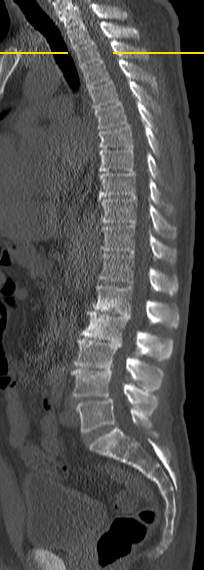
Sagittal CT along the spine; the yellow line, broken over the vertebra, marks the level of the next picture.
The line crosses the T3 vertebral body.
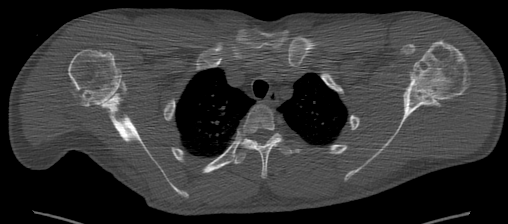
Transverse CT slice, bone window.
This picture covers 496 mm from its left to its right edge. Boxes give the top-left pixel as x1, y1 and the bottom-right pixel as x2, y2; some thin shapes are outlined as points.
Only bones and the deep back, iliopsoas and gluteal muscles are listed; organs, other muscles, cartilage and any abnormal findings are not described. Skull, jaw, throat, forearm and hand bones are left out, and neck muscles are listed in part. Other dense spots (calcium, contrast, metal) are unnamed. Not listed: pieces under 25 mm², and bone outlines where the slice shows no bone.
| Structure | Location |
|---|---|
| T3 vertebra | x1=244 y1=104 x2=273 y2=133 and outline 276,138 281,138 281,140 267,154 266,177 262,177 260,176 262,173 260,152 247,146 255,146 256,144 257,146 264,146 268,141 |
| part of T4 | x1=234 y1=152 x2=246 y2=163 and x1=279 y1=146 x2=292 y2=154 and x1=242 y1=140 x2=256 y2=146 and x1=270 y1=134 x2=279 y2=140 |
| left 1st rib | x1=320 y1=71 x2=343 y2=91 |
| left 2nd rib | x1=351 y1=115 x2=360 y2=130 |
| left 3rd rib | x1=330 y1=144 x2=347 y2=153 |
| right 1st rib | x1=196 y1=44 x2=221 y2=68 |
| right 2nd rib | x1=163 y1=98 x2=175 y2=119 |
| right 3rd rib | x1=171 y1=147 x2=181 y2=160 |
| right 4th rib | outline 239,131 244,135 232,161 209,173 202,173 207,164 233,143 |
| sternum | x1=237 y1=30 x2=290 y2=49 |
| left clavicle | x1=286 y1=36 x2=331 y2=66 |
| right clavicle | x1=229 y1=36 x2=243 y2=58 |
| left humerus | x1=411 y1=41 x2=468 y2=101 |
| right humerus | x1=68 y1=49 x2=122 y2=105 |
| left scapula | outline 410,70 418,88 440,105 417,108 380,153 345,179 350,170 365,163 398,127 403,115 402,93 and x1=401 y1=44 x2=415 y2=55 |
| right scapula | outline 122,80 126,86 120,105 122,111 130,118 167,177 186,192 185,197 174,190 139,145 123,140 108,113 99,106 118,90 |
| left deep back muscles | x1=270 y1=152 x2=303 y2=179 |
| right deep back muscles | x1=231 y1=152 x2=259 y2=183 |